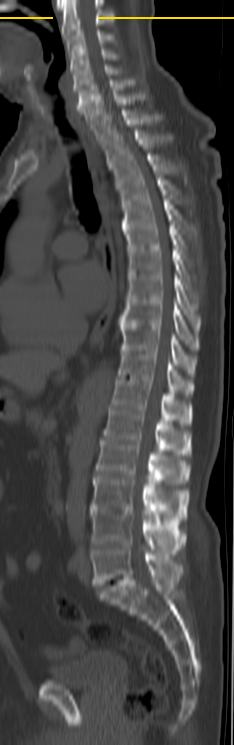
Sagittal CT along the spine; the yellow line, broken over the vertebra, marks the level of the next picture.
The line crosses the C2 vertebral body.
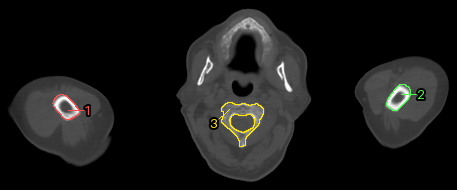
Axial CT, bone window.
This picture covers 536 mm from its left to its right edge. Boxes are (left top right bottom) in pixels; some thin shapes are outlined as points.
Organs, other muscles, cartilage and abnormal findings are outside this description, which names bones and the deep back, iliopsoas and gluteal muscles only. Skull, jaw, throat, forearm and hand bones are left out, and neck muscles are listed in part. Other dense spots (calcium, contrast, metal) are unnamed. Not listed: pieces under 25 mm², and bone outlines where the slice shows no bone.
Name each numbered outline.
1: right humerus
2: left humerus
3: C2 vertebra